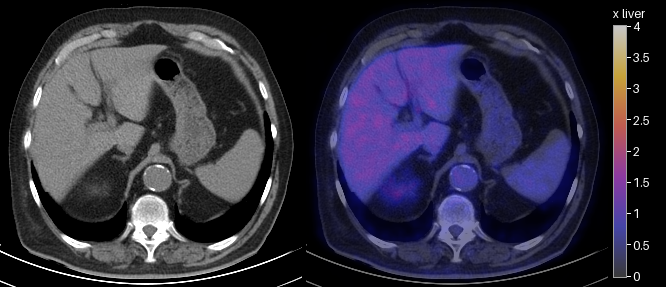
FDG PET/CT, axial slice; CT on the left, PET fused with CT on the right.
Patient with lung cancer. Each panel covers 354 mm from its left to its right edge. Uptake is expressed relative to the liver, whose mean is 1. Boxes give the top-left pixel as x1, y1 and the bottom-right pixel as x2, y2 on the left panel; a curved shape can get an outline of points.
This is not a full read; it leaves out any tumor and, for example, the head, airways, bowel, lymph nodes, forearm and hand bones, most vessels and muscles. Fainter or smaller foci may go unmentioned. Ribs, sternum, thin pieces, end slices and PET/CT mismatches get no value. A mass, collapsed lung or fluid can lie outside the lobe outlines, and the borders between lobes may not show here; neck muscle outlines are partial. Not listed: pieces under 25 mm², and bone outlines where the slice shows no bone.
Level of the lung bases and upper abdomen.
Anatomy and uptake:
- Right adrenal gland: x1=113 y1=155 x2=128 y2=163
- Liver: x1=33 y1=45 x2=165 y2=192; here 1.1 times the whole liver's mean
- Left lower lobe: outline 265,115 272,138 272,158 267,181 250,218 232,235 219,240 197,241 184,235 175,224 175,206 178,214 187,223 203,224 226,214 252,190 266,154; mean uptake 0.2 times the liver's
- Right lower lobe: outline 32,166 42,190 65,218 82,223 103,223 114,218 124,204 126,209 123,227 106,240 83,240 69,236 54,222 43,205 34,183
- Spleen: x1=195 y1=129 x2=260 y2=200; mean uptake 0.7 times the liver's
- Stomach: x1=151 y1=56 x2=215 y2=164; mean uptake 0.5 times the liver's
- Aorta: x1=143 y1=165 x2=172 y2=191; mean uptake 0.8 times the liver's
- Inferior vena cava: x1=118 y1=141 x2=132 y2=154
- Portal and splenic vein: x1=90 y1=111 x2=115 y2=128
- Left deep back muscles: x1=156 y1=244 x2=200 y2=263; mean uptake 0.3 times the liver's
- Right deep back muscles: x1=97 y1=244 x2=144 y2=261; mean uptake 0.3 times the liver's
- Vertebrae (parts of two levels): x1=132 y1=196 x2=167 y2=238 and outline 161,237 166,238 154,248 152,259 147,260 149,254 146,248 135,238 151,241
- Right ribs: x1=33 y1=88 x2=40 y2=106 and x1=24 y1=132 x2=30 y2=148 and x1=30 y1=181 x2=39 y2=205 and x1=122 y1=223 x2=132 y2=237 and x1=63 y1=235 x2=90 y2=247
- Left ribs: x1=260 y1=83 x2=266 y2=99 and x1=271 y1=125 x2=275 y2=138 and x1=260 y1=179 x2=270 y2=204 and x1=168 y1=222 x2=183 y2=239 and x1=208 y1=237 x2=235 y2=249